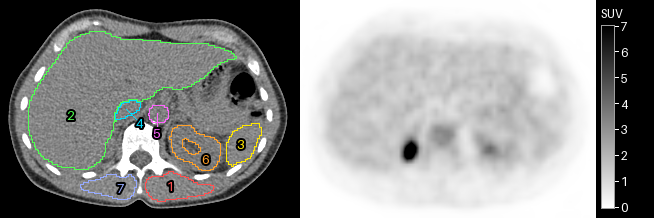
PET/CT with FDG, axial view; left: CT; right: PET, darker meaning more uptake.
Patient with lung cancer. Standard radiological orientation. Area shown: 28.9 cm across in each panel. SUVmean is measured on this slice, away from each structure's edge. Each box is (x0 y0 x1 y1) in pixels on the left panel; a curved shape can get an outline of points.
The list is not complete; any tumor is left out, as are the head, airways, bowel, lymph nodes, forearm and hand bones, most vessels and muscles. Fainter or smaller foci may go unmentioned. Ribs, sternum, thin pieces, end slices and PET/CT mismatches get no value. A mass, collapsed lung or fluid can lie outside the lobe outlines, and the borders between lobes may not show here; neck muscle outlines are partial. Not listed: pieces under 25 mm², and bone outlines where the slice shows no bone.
Abdomen.
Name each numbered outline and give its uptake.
1: left paraspinal muscles, mean SUV 0.5
2: liver, mean SUV 1.6
3: spleen, mean SUV 1.6, similar to the liver
4: IVC, mean SUV 1.1, below the liver
5: aorta, mean SUV 1.3, below the liver
6: left kidney, mean SUV 2.0, above the liver
7: right paraspinal muscles, mean SUV 0.6
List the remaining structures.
Left adrenal: (175 114 184 119)
Right adrenal: (112 123 119 133)
Pancreas: outline 181,99 187,99 203,119 214,123 214,126 220,129 206,129 204,126 200,126 191,116 186,115 180,109
Stomach with its contents: (191 63 233 124); mean SUV 1.9, above the liver
Vertebra: (113 122 177 178); mean SUV 2.5
Right ribs: (35 67 43 79) and (21 97 27 109) and (23 134 30 147) and (46 163 59 173) and (83 173 94 177)
Left ribs: (249 62 257 73) and (260 88 267 99) and (268 110 271 119) and (258 137 265 150) and (228 165 241 175) and (195 174 208 178)
There is increased uptake at (102 139 118 161) (peak above the display maximum of SUV 7).